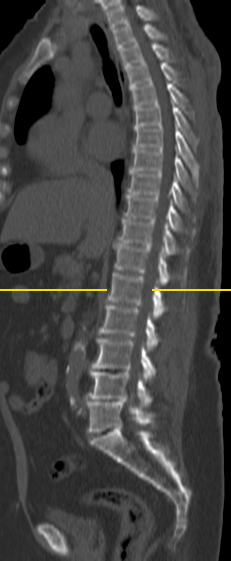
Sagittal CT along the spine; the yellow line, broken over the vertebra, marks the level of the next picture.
The slice is at L1.
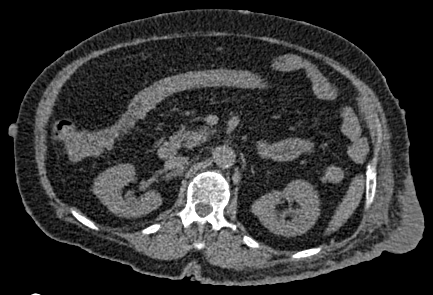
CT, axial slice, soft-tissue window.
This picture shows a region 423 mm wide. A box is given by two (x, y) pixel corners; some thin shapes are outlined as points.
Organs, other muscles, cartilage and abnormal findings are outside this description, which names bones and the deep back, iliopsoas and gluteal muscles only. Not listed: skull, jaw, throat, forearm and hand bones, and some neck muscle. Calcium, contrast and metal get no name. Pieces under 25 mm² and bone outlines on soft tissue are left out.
Labeled structures:
L1: (178, 171)-(235, 229)
Left rib 10: (367, 172)-(375, 203)
Left rib 11: (293, 248)-(320, 257)
Left rib 12: (244, 236)-(258, 246)
Right rib 11: (70, 208)-(95, 227)
Right rib 12: (142, 225)-(158, 232)
Left paraspinal muscles: (207, 230)-(261, 267)
Right paraspinal muscles: (135, 222)-(195, 257)